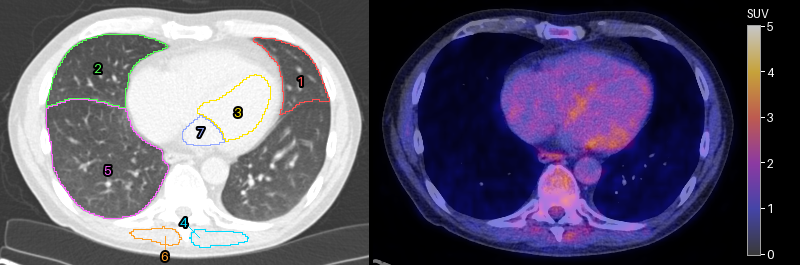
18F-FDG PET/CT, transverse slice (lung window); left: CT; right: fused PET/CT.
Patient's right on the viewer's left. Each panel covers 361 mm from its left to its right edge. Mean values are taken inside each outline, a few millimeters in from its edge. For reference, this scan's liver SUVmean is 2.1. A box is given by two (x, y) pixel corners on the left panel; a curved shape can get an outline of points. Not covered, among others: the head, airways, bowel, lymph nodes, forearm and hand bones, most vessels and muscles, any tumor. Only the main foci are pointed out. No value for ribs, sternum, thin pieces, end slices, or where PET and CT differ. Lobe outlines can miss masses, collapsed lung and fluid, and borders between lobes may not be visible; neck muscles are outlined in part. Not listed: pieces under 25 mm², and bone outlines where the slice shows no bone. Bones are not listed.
The slice passes through the chest.
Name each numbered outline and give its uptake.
1: left upper lobe, SUVmean about 0.3, well below the liver
2: right middle lobe, SUVmean about 0.3, well below the liver
3: left ventricle, SUVmean about 1.8, similar to the liver
4: left deep back muscles, SUVmean about 1.4
5: right lower lobe, SUVmean about 0.5, well below the liver
6: right deep back muscles, SUVmean about 1.3
7: left atrium, SUVmean about 1.7, below the liver
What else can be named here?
Left lower lobe: (220, 100)-(330, 221); SUVmean about 0.6, well below the liver
Myocardium: outline (254, 63) (264, 66) (278, 79) (281, 88) (278, 111) (272, 125) (255, 144) (226, 148) (223, 143) (247, 135) (262, 121) (271, 99) (268, 80) (261, 74) (249, 74) (218, 98) (203, 101) (196, 110) (194, 100) (229, 72); SUVmean about 2.0, similar to the liver
Right atrium: (126, 66)-(190, 141); SUVmean about 1.6, below the liver
Right ventricle: (166, 49)-(253, 101); SUVmean about 1.5, below the liver
Aorta: (202, 157)-(227, 184); SUVmean about 1.5, below the liver